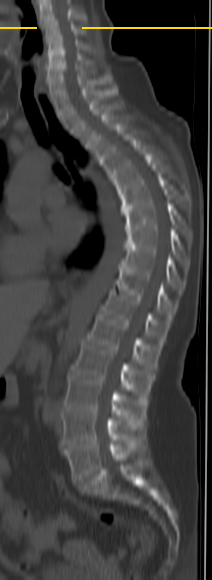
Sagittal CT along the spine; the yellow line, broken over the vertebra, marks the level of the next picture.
The line runs through the body of C3.
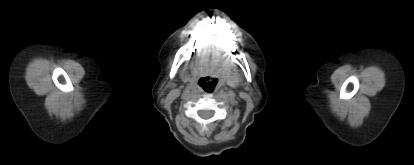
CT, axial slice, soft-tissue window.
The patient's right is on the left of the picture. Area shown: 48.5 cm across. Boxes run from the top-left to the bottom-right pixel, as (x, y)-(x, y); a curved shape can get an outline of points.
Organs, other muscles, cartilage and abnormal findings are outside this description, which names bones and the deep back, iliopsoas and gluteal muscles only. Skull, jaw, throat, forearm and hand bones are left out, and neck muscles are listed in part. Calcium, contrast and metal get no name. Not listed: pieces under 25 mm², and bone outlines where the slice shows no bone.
| Structure | Location |
|---|---|
| C3 | (185, 98)-(225, 130) |
| left humerus | (340, 76)-(359, 98) |
| right humerus | (52, 67)-(71, 90) |